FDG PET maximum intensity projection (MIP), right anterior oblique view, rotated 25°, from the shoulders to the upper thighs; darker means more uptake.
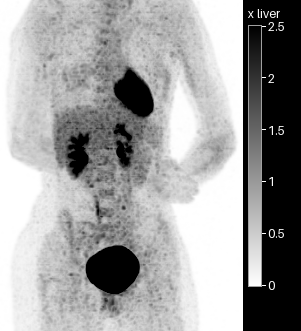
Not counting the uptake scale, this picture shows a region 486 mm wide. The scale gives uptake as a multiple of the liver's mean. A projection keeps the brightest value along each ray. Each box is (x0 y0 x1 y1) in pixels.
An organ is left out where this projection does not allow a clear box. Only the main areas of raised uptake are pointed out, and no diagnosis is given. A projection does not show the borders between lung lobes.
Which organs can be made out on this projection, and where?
Organs that stand out:
Heart: (99 61 154 128); peak over 2.5 x liver, where the scale ends
Left kidney: (108 119 142 181); peak over 2.5 x liver, where the scale ends
Right kidney: (60 135 98 189); peak over 2.5 x liver, where the scale ends
Urinary bladder: (85 254 140 296); peak over 2.5 x liver, where the scale ends
There is also increased uptake at (85 245 137 271) on this projection (peak over 2.5 x liver, where the scale ends).